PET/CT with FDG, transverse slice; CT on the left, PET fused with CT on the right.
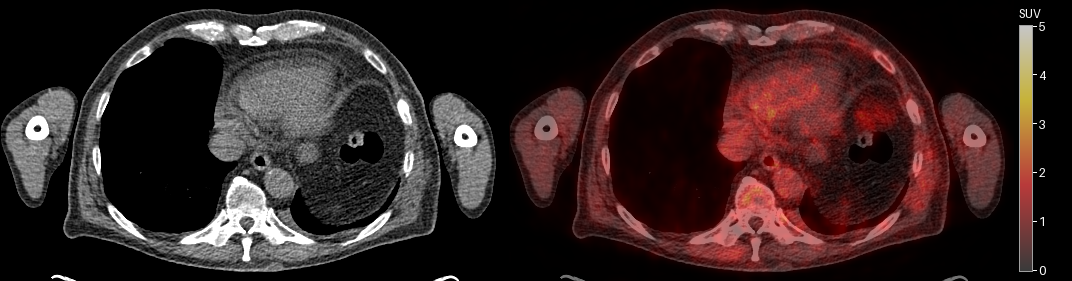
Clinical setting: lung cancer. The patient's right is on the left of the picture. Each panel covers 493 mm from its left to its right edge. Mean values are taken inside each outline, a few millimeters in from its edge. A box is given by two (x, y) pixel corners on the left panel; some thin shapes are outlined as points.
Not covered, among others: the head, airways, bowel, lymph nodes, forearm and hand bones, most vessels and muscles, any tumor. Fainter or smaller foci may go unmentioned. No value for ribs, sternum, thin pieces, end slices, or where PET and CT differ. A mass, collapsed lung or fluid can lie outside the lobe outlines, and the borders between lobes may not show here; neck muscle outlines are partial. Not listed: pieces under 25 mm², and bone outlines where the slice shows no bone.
Chest.
Left lower lobe at outline (397, 184) (387, 208) (364, 225) (318, 234) (301, 228) (292, 217) (291, 206) (299, 190) (308, 213) (321, 223) (331, 226) (354, 223) (379, 210). Right lower lobe, (100, 90)-(236, 233), SUVmean about 0.3. Right middle lobe (111, 40)-(220, 128): SUVmean about 0.2. The stomach is at (301, 146)-(316, 160). The myocardium is at (283, 81)-(328, 136). Right atrium (214, 98)-(256, 143): SUVmean about 1.4. The right ventricle is at (235, 63)-(328, 123), SUVmean about 1.5. Aorta (264, 167)-(294, 197): SUVmean about 1.5. The inferior vena cava is at (209, 133)-(245, 160), SUVmean about 1.6. The left deep back muscles are at (252, 240)-(310, 262), SUVmean about 0.8. Right deep back muscles, (192, 240)-(240, 259), SUVmean about 1.5. Left humerus (454, 125)-(476, 147): SUVmean about 0.8. The right humerus is at (26, 116)-(48, 140), SUVmean about 0.5. Vertebrae (parts of two levels) (212, 182)-(280, 245) and (241, 238)-(251, 259): SUVmean about 1.7. Right ribs: (126, 47)-(150, 66) and (97, 93)-(108, 119) and (94, 147)-(100, 174) and (109, 206)-(145, 239) and outline (222, 211) (225, 212) (226, 219) (221, 222) (207, 241) (183, 242) (184, 238) (209, 226). The left ribs are at (366, 52)-(385, 72) and (398, 100)-(411, 123) and (405, 153)-(411, 176) and outline (269, 210) (283, 225) (310, 242) (284, 239) (268, 222) and outline (385, 214) (388, 214) (387, 219) (379, 228) (375, 229) (373, 233) (361, 237) (360, 239) (354, 240) (353, 242) (341, 245) (341, 243) (344, 244) (348, 241) (354, 240) (361, 230) (364, 230) (369, 224) (373, 223) (377, 218).